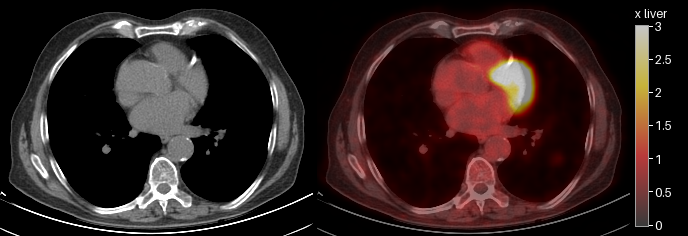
[18F]FDG PET/CT, axial slice; left: CT; right: fused PET/CT.
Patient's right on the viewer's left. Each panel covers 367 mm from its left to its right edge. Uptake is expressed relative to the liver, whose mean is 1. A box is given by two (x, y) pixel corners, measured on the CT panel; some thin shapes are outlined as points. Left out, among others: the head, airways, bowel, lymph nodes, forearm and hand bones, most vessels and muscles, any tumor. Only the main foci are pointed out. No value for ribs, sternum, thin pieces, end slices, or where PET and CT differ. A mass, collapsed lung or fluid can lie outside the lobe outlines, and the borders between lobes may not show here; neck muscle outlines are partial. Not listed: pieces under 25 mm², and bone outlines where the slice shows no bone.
The slice passes through the chest.
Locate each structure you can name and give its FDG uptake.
| Structure | Location | Uptake |
|---|---|---|
| left lower lobe | (182, 87)-(272, 200) | mean uptake 0.2 times the liver's |
| right lower lobe | (51, 115)-(160, 206) | mean uptake 0.2 times the liver's |
| right middle lobe | (47, 38)-(137, 137) | mean uptake 0.2 times the liver's |
| left upper lobe | (189, 36)-(268, 114) | mean uptake 0.2 times the liver's |
| myocardium | (175, 66)-(209, 103) | peak above 3 times the liver's mean, the top of the scale |
| left atrium | (133, 93)-(188, 132) | mean uptake 0.8 times the liver's |
| right atrium | (115, 78)-(133, 105) | - |
| right ventricle | (146, 42)-(185, 72) | mean uptake 0.9 times the liver's |
| aorta | (119, 63)-(159, 91) and (168, 136)-(193, 160) | mean uptake 0.8 times the liver's |
| left deep back muscles | (168, 201)-(201, 215) | - |
| right deep back muscles | (130, 203)-(159, 217) | mean uptake 0.6 times the liver's |
| right scapula | (31, 155)-(47, 177) | - |
| sternum | (135, 25)-(177, 36) | - |
| vertebrae (parts of two levels) | (139, 157)-(190, 208) and (159, 200)-(166, 210) | mean uptake 0.7 times the liver's |
| right ribs | (50, 47)-(74, 80) and (41, 116)-(47, 142) and (51, 160)-(68, 190) and outline (140, 196) (143, 196) (129, 209) (111, 213) (100, 213) (96, 211) (97, 207) (113, 209) (126, 205) | - |
| left ribs | (234, 40)-(257, 61) and (271, 86)-(277, 108) and (267, 129)-(275, 154) and outline (260, 178) (260, 181) (252, 192) (239, 204) (231, 208) (221, 207) (237, 199) | - |